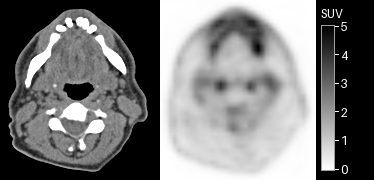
18F-FDG PET/CT, transverse slice; left: CT; right: PET, darker meaning more uptake.
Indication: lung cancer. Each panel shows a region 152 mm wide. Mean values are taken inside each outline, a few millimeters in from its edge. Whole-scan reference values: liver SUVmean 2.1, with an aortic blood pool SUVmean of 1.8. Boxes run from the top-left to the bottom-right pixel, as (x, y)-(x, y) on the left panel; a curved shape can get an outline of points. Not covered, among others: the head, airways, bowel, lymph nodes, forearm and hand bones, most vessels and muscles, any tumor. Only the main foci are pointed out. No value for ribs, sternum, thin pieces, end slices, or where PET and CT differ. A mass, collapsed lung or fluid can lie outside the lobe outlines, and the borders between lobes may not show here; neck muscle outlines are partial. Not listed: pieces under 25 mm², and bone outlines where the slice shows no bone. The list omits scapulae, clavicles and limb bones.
Level of the middle cervical spine.
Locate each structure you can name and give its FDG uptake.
Cervical vertebrae (parts of two levels): (62, 103)-(87, 121) and (46, 109)-(54, 113) and (95, 109)-(105, 116) and (49, 119)-(65, 131) and (92, 120)-(102, 124) and (86, 123)-(104, 133) and (78, 139)-(84, 148); mean SUV 2.4
Focal uptake at the level of the middle of the neck, over 4 cm in front of the spine, near the midline, at (50, 14)-(104, 55): peak above the display maximum of SUV 5. There is a focus of increased uptake at the level of the middle of the neck, right of the midline, in front of the spine (SUV up to 4.0 here), at (55, 80)-(66, 90). Focal uptake at the level of the middle of the neck, left of the midline, in front of the spine, at (87, 82)-(94, 89): SUV up to 3.5 here. There is a focus of increased uptake at the level of the middle of the neck, left of the midline, in front of the spine (SUV up to 3.3 here), at (105, 78)-(114, 87).